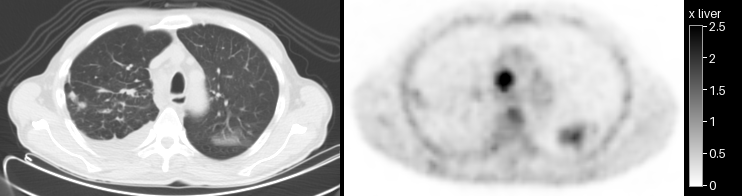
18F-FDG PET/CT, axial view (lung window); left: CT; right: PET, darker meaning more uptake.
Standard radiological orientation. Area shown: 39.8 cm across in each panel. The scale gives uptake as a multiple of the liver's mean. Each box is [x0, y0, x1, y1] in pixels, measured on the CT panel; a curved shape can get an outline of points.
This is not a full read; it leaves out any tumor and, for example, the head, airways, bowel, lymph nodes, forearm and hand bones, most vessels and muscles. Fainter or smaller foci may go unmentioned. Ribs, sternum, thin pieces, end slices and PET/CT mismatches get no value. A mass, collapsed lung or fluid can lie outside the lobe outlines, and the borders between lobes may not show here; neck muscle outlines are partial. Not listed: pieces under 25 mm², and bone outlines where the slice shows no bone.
Chest.
Anatomy and uptake:
- Left lower lobe: [190, 141, 241, 159]
- Right lower lobe: [116, 132, 132, 139]
- Left upper lobe: [177, 24, 279, 151]; mean uptake 0.2 times the liver's
- Right upper lobe: [64, 24, 171, 140]; mean uptake 0.3 times the liver's
- Left deep back muscles: [171, 156, 194, 171]; mean uptake 0.5 times the liver's
- Right deep back muscles: [138, 154, 161, 169]; mean uptake 0.5 times the liver's
- Left scapula: outline 294,124 304,127 305,130 300,133 293,133 277,154 257,163 249,174 239,173 241,170 273,155 284,144
- Right scapula: outline 42,119 47,123 52,137 58,144 66,150 81,156 99,169 88,170 82,159 60,148 46,129 35,128 33,122
- Sternum: [151, 16, 190, 29]
- Vertebrae (parts of two levels): [154, 108, 181, 135] and [138, 135, 192, 158] and [162, 155, 170, 170]; mean uptake 1.3 times the liver's
- Right ribs: [89, 26, 113, 42] and [60, 60, 70, 77] and [57, 91, 64, 107] and [66, 122, 95, 154] and [143, 130, 154, 144]
- Left ribs: [271, 60, 283, 82] and [275, 98, 283, 119] and [180, 131, 189, 146] and [249, 133, 267, 155]
Focal uptake in the chest, near the midline, next to the right upper lobe, at [151, 69, 170, 92]: peak over 2.5 x liver, where the scale ends. There is a focus of increased uptake in the left lung field, in or next to the left upper lobe (peak uptake 1.9 times the liver's mean), at [221, 131, 236, 142].